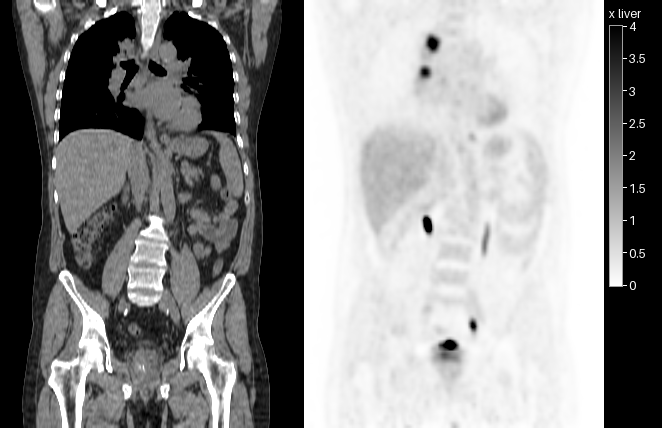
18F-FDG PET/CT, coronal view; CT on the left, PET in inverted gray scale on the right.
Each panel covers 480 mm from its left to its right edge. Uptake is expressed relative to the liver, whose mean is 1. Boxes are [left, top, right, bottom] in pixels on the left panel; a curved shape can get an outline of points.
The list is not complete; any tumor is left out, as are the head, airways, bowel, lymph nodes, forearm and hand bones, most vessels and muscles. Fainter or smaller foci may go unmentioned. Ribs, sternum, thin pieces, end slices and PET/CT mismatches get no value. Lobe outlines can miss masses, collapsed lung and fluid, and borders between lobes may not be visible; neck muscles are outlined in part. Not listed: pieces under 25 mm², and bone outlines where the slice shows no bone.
The plane lies in the middle of the trunk.
The liver is at [56, 128, 132, 233], mean uptake on this slice 1.0 times the whole liver's mean. The left lower lobe is at [199, 119, 235, 133]. Right lower lobe [59, 75, 142, 140]: mean uptake 0.3 times the liver's. Right middle lobe at [93, 81, 112, 99]. Left upper lobe, [165, 12, 234, 124], mean uptake 0.2 times the liver's. The right upper lobe is at [64, 12, 134, 83], mean uptake 0.2 times the liver's. Pancreas [181, 162, 202, 186]: mean uptake 0.6 times the liver's. The spleen is at [212, 131, 242, 196], mean uptake 0.7 times the liver's. The stomach is at [172, 137, 208, 158], mean uptake 0.9 times the liver's. Myocardium [170, 97, 201, 130]: mean uptake 1.0 times the liver's. The left atrium is at [137, 81, 180, 121], mean uptake 0.6 times the liver's. The left ventricle is at [173, 106, 190, 124]. Aorta outline 148,112 150,112 157,143 170,169 172,193 175,200 175,215 172,221 166,221 165,218 161,199 158,159 145,133 and [160, 44, 175, 58]: mean uptake 0.7 times the liver's. Left iliac vein, [160, 291, 178, 324], mean uptake 0.6 times the liver's. The right iliac vein is at [119, 297, 125, 308]. Inferior vena cava [127, 141, 148, 208]: mean uptake 0.7 times the liver's. The pulmonary artery is at [165, 62, 179, 71]. The left gluteus medius is at [226, 284, 246, 352], mean uptake 0.2 times the liver's. Right gluteus medius [40, 281, 67, 368]: mean uptake 0.3 times the liver's. Left gluteus minimus [212, 303, 228, 355]: mean uptake 0.3 times the liver's. Right gluteus minimus, outline 68,300 73,300 75,305 78,306 82,316 82,327 79,340 74,349 65,358 57,358 64,349 71,333 72,319, mean uptake 0.4 times the liver's. The left iliopsoas is at [169, 250, 221, 321], mean uptake 0.2 times the liver's. Right iliopsoas, outline 132,222 137,222 137,230 134,234 131,255 129,256 122,283 116,293 108,297 105,315 98,315 98,312 91,308 80,296 75,278 79,278 83,286 87,287 87,290 92,291 93,294 102,294 102,275 106,262 118,241 121,240 122,234, mean uptake 0.3 times the liver's. Left ilium and acetabulum outline 228,272 234,275 235,280 226,296 223,297 213,312 213,318 210,322 210,336 213,343 211,346 198,346 189,355 185,355 181,371 181,344 188,325 198,315 198,312 208,306 211,300 220,293: mean uptake 0.2 times the liver's. The left inferior pubic (ischiopubic) ramus is at [160, 384, 169, 399]. Right ilium and acetabulum outline 61,272 69,272 79,296 95,309 103,322 104,333 109,347 111,371 107,371 105,368 104,355 94,352 93,349 83,349 82,346 79,346 83,330 83,316 75,300 65,290 64,284 59,277: mean uptake 0.4 times the liver's. Right inferior pubic (ischiopubic) ramus at [123, 384, 131, 399]. Sacrum [128, 294, 159, 305]: mean uptake 0.6 times the liver's. The left clavicle is at [193, 0, 201, 5]. Right clavicle at [97, 0, 104, 5]. Left femur, [187, 344, 235, 427], mean uptake 0.1 times the liver's. Right femur [49, 347, 101, 427]: mean uptake 0.2 times the liver's. Right humerus [34, 0, 55, 11]: mean uptake 0.1 times the liver's. Vertebrae (parts of 7 levels), [141, 0, 160, 11] and [141, 12, 159, 27] and [142, 25, 155, 43] and [142, 41, 150, 49] and [141, 219, 167, 240] and [131, 241, 167, 265] and [127, 266, 164, 290], mean uptake 0.6 times the liver's. The right ribs are at [135, 0, 139, 5] and [105, 9, 115, 18] and [85, 19, 93, 27] and [71, 34, 77, 43] and [64, 53, 69, 61] and [59, 72, 64, 80] and [56, 91, 60, 99] and [55, 109, 59, 121] and [54, 131, 58, 143] and [52, 156, 55, 168] and [54, 191, 57, 202]. The left ribs are at [189, 12, 199, 18] and [209, 22, 216, 27] and [224, 37, 229, 43] and [230, 53, 235, 61] and [233, 72, 237, 80] and [233, 94, 238, 102] and [235, 112, 239, 124] and [237, 134, 242, 146] and [244, 162, 247, 174] and [245, 194, 249, 202].
A focus of increased uptake lies in the chest, right of the midline, next to the right upper lobe, at [121, 34, 136, 52]; peak above 4 times the liver's mean, the top of the scale. A focus of increased uptake lies in the chest, right of the midline, at [115, 66, 127, 80]; peak above 4 times the liver's mean, the top of the scale.
There is increased uptake outside the named organs at [165, 319, 172, 330] and [180, 241, 180, 249] (brightest of these: peak above 4 times the liver's mean, the top of the scale). Uptake is also increased at [135, 341, 153, 358] and [119, 216, 128, 233] (brightest of these: peak above 4 times the liver's mean, the top of the scale).